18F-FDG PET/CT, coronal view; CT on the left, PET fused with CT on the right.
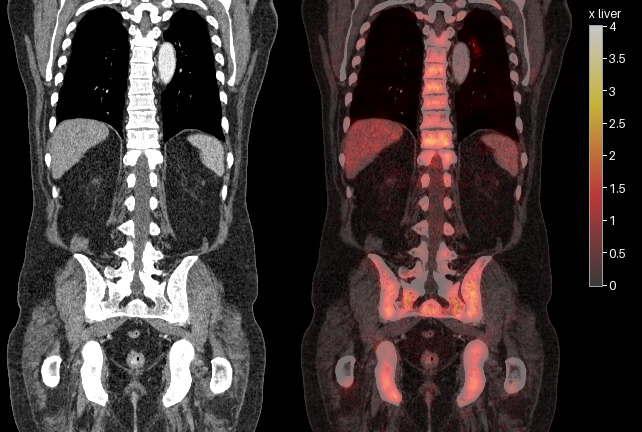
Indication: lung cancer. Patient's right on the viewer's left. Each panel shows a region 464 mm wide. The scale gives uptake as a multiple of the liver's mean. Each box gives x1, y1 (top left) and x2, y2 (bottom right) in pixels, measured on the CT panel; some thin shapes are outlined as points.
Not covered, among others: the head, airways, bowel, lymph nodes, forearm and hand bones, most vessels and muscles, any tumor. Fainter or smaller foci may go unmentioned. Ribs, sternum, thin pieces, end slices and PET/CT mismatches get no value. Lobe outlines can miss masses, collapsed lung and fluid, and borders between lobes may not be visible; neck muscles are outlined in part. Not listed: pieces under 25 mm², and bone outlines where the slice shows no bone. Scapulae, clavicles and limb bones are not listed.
The plane lies in the back part of the trunk.
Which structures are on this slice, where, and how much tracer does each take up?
Liver x1=50 y1=118 x2=108 y2=178: mean uptake on this slice 0.9 times the whole liver's mean. Left lower lobe x1=161 y1=21 x2=224 y2=140: mean uptake 0.2 times the liver's. Right lower lobe x1=56 y1=32 x2=128 y2=136: mean uptake 0.1 times the liver's. The left upper lobe is at x1=171 y1=9 x2=205 y2=28. Right upper lobe, x1=73 y1=7 x2=125 y2=46, mean uptake 0.1 times the liver's. Spleen x1=188 y1=134 x2=224 y2=175: mean uptake 0.7 times the liver's. Aorta, x1=158 y1=42 x2=175 y2=83, mean uptake 0.4 times the liver's. The left deep back muscles are at x1=151 y1=0 x2=160 y2=3. Right deep back muscles: x1=131 y1=0 x2=139 y2=5. Left gluteus maximus x1=230 y1=326 x2=245 y2=366 and x1=206 y1=416 x2=224 y2=431: mean uptake 0.1 times the liver's. Right gluteus maximus x1=25 y1=302 x2=52 y2=365 and x1=46 y1=416 x2=59 y2=431 and x1=32 y1=383 x2=44 y2=404: mean uptake 0.1 times the liver's. Left gluteus medius x1=189 y1=263 x2=233 y2=355: mean uptake 0.1 times the liver's. Right gluteus medius x1=54 y1=258 x2=84 y2=322: mean uptake 0.1 times the liver's. Left psoas: x1=164 y1=218 x2=170 y2=234 and x1=162 y1=204 x2=164 y2=209. Left hip bone x1=162 y1=340 x2=193 y2=406 and x1=167 y1=255 x2=196 y2=322: mean uptake 1.3 times the liver's. Right hip bone, x1=81 y1=341 x2=106 y2=404 and x1=74 y1=253 x2=104 y2=320, mean uptake 1.2 times the liver's. Sacrum, x1=100 y1=281 x2=171 y2=320, mean uptake 1.3 times the liver's. The vertebrae (parts of 15 levels) are at x1=122 y1=0 x2=130 y2=5 and x1=161 y1=0 x2=170 y2=6 and x1=134 y1=4 x2=157 y2=14 and x1=129 y1=13 x2=141 y2=21 and x1=150 y1=14 x2=160 y2=21 and x1=132 y1=29 x2=153 y2=46 and x1=131 y1=47 x2=151 y2=61 and x1=129 y1=64 x2=152 y2=78 and x1=129 y1=79 x2=152 y2=93 and x1=128 y1=96 x2=155 y2=109 and x1=126 y1=111 x2=157 y2=127 and x1=127 y1=130 x2=158 y2=148 and x1=127 y1=150 x2=139 y2=164 and x1=145 y1=150 x2=160 y2=168 and x1=149 y1=172 x2=156 y2=185 and x1=127 y1=174 x2=134 y2=186 and x1=124 y1=197 x2=133 y2=209 and x1=149 y1=197 x2=157 y2=209 and x1=118 y1=220 x2=133 y2=234 and x1=149 y1=223 x2=158 y2=234 and outline 128,240 131,243 133,252 130,261 130,269 128,259 125,256 118,256 114,252 117,248 124,247 and x1=142 y1=242 x2=163 y2=271 and outline 149,260 152,261 154,269 160,272 150,273 147,284 143,284 143,281 139,276 139,272 144,273 147,271 147,262 and x1=104 y1=261 x2=133 y2=282, mean uptake 1.3 times the liver's. The right ribs are at outline 96,0 119,1 111,1 110,3 96,3 95,5 91,5 76,14 84,4 and x1=122 y1=11 x2=129 y2=18 and x1=67 y1=22 x2=75 y2=33 and x1=129 y1=24 x2=134 y2=35 and x1=63 y1=38 x2=69 y2=48 and x1=58 y1=56 x2=66 y2=66 and x1=56 y1=72 x2=62 y2=84 and x1=51 y1=92 x2=57 y2=105 and x1=49 y1=117 x2=55 y2=130 and x1=45 y1=154 x2=50 y2=166 and x1=123 y1=155 x2=127 y2=164 and x1=53 y1=186 x2=56 y2=196. Left ribs: x1=175 y1=0 x2=205 y2=8 and x1=162 y1=11 x2=171 y2=19 and x1=206 y1=16 x2=216 y2=28 and x1=154 y1=26 x2=159 y2=36 and x1=211 y1=36 x2=219 y2=46 and x1=215 y1=53 x2=222 y2=65 and x1=216 y1=71 x2=222 y2=82 and x1=220 y1=92 x2=226 y2=102 and x1=222 y1=117 x2=227 y2=131 and x1=227 y1=152 x2=232 y2=166 and x1=222 y1=185 x2=226 y2=198.